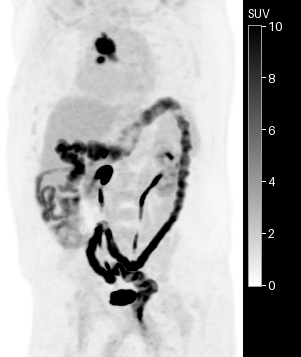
MIP of an FDG PET scan, left anterior oblique view, rotated 45°, from the shoulders to the upper thighs; darker means more uptake.
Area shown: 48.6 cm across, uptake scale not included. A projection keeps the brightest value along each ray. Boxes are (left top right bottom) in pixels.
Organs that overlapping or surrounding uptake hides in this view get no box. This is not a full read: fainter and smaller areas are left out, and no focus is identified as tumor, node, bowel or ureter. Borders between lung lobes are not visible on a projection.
Visible uptake, head to foot:
- Liver: (33 96 129 207); around SUV 2.5 as projected
- Right kidney: (74 136 118 206); peak above the display maximum of SUV 10
- Left kidney: (148 140 189 202); peak above the display maximum of SUV 10
- Bladder: (104 287 138 309); peak above the display maximum of SUV 10
Increased uptake in the chest, near the midline covers (92 31 120 64) (peak above the display maximum of SUV 10). Increased uptake in the lower chest or upper abdomen, left of the midline covers (132 96 181 129) (SUV up to 8.7 here). Focal uptake at the level of the lower neck, 13 cm right of the midline, at (75 0 82 6): SUV up to 3.5 here.
Further areas of uptake project over the abdomen or pelvis at (84 114 193 330), (34 168 69 221) and (52 219 74 234); brightest of these: peak above the display maximum of SUV 10.